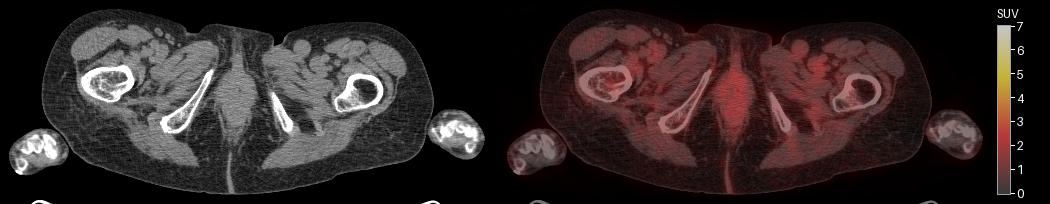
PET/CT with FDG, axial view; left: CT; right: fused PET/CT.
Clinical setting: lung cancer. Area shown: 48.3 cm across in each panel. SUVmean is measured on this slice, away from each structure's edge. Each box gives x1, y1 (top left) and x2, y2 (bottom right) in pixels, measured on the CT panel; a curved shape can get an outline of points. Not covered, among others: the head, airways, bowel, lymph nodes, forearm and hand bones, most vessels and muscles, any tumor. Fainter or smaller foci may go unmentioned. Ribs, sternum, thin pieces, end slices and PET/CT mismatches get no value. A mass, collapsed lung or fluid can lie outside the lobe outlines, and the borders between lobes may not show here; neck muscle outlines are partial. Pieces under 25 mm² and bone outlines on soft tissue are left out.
Pelvic level.
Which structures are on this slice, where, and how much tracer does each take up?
The left gluteus maximus is at x1=266 y1=116 x2=362 y2=168, SUVmean about 0.8. Right gluteus maximus outline 111,106 124,107 143,126 181,141 192,150 195,162 185,165 137,148 119,122 106,111: SUVmean about 0.8. Right iliopsoas at x1=126 y1=55 x2=139 y2=71. The left inferior pubic (ischiopubic) ramus and ischium are at x1=271 y1=92 x2=292 y2=132. Right inferior pubic (ischiopubic) ramus and ischium, outline 210,70 209,83 189,123 178,132 163,131 160,123 163,116 184,106, SUVmean about 1.0. The left femur is at x1=334 y1=73 x2=382 y2=111, SUVmean about 0.8. Right femur, x1=81 y1=65 x2=133 y2=102, SUVmean about 1.1.